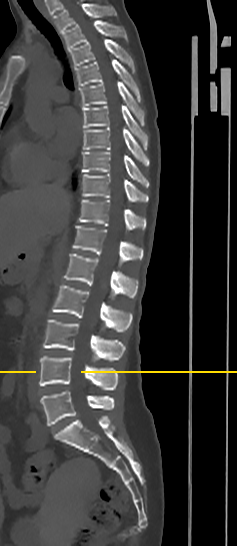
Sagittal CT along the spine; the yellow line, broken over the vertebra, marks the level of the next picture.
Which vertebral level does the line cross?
Level: L4.
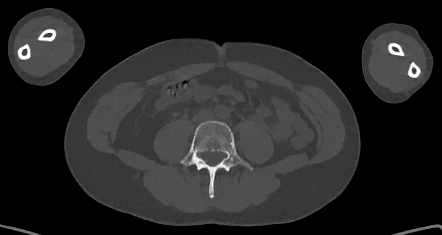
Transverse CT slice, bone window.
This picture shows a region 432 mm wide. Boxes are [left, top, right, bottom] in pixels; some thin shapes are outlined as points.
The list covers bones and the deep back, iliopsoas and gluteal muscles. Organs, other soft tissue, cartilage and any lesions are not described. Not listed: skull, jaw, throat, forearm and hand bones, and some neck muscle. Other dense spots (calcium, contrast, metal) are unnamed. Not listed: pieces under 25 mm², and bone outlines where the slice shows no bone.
Structures:
- L4 vertebra: outline 206,121 227,124 233,133 236,154 253,167 234,164 228,171 218,167 214,173 211,198 208,170 205,167 197,169 193,163 187,166 181,163 191,149 195,128
- Left deep back muscles: [218, 172, 276, 209]
- Right deep back muscles: [144, 168, 207, 209]
- Left psoas: [238, 121, 271, 161]
- Right psoas: [155, 119, 191, 158]